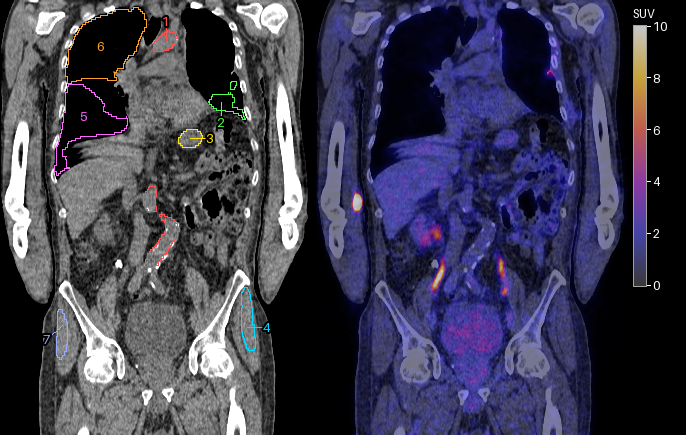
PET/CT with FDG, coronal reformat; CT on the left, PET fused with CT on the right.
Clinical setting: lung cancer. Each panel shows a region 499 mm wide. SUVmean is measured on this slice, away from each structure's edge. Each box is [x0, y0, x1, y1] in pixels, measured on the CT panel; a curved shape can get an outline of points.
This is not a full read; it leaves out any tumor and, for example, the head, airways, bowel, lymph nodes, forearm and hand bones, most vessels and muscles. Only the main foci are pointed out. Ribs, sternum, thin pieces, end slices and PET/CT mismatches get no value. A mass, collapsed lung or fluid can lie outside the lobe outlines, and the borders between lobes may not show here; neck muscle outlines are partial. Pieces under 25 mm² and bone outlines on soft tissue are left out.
The plane lies in the middle of the trunk.
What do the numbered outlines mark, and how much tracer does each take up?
1: aorta, mean SUV 1.6, below the liver
2: lower lobe of the left lung, mean SUV 0.3, well below the liver
3: stomach with its contents, mean SUV 2.1, similar to the liver
4: left gluteus medius, mean SUV 1.0
5: lower lobe of the right lung, mean SUV 0.2, well below the liver
6: upper lobe of the right lung, mean SUV 0.4, well below the liver
7: right gluteus medius, mean SUV 1.0
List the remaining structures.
Bladder: [126, 300, 186, 365]; SUV up to 4.0 here
Right kidney: [93, 214, 111, 243]
Liver: [58, 156, 143, 239]; mean SUV 2.0
Middle lobe of the right lung: [72, 79, 127, 117]; mean SUV 0.4, well below the liver
Upper lobe of the left lung: [181, 9, 241, 108]; mean SUV 0.4, well below the liver
Pancreas: [176, 161, 185, 171]
Heart muscle: outline 186,86 197,90 204,97 205,110 191,125 173,126 169,123 168,118 171,120 186,120 196,110 194,97 187,93 180,93 181,88; mean SUV 1.2, below the liver
Left atrium: [159, 88, 177, 115] and [148, 96, 154, 102]; mean SUV 1.7, similar to the liver
Right atrium: [127, 96, 158, 130]; mean SUV 1.5, below the liver
Left ventricle: [168, 94, 195, 119]; mean SUV 1.6, below the liver
Left common iliac artery: [149, 266, 163, 291]; mean SUV 2.3, above the liver
Right iliac artery: [128, 264, 148, 291]; mean SUV 1.9, similar to the liver
Left iliac vein: [190, 315, 193, 327] and [155, 289, 160, 291]
Right iliac vein: [112, 315, 119, 329]
IVC: [128, 210, 148, 263] and [122, 171, 135, 207] and [128, 124, 144, 141] and [126, 150, 130, 156]; mean SUV 1.5, below the liver
Portal or splenic vein: [170, 165, 175, 170]
Pulmonary artery: [137, 54, 177, 76]; mean SUV 1.5, below the liver
Left gluteus minimus: [228, 298, 244, 355]; mean SUV 1.1
Right gluteus minimus: [65, 302, 81, 353]; mean SUV 1.0
Left iliopsoas muscle: [185, 268, 231, 331] and [218, 386, 227, 396]; mean SUV 1.1 away from the focus
Right iliopsoas muscle: [74, 277, 116, 336] and [85, 388, 97, 404]; mean SUV 1.0
Left iliac bone and acetabulum: outline 237,270 241,270 247,277 248,284 245,284 238,291 229,309 227,320 224,324 224,348 222,350 208,351 202,357 198,355 194,374 189,368 190,347 195,337 208,327 220,307 225,303; mean SUV 1.1
Left pubis: [162, 386, 172, 402]; mean SUV 1.3
Right iliac bone and acetabulum: outline 65,279 69,281 75,301 86,318 103,336 110,337 116,341 122,352 125,367 121,378 117,376 117,366 114,363 110,363 107,359 89,357 87,355 86,337 82,331 81,324 68,300 59,291 59,287; mean SUV 1.0
Right pubis: [142, 390, 151, 404]
Left femur: [200, 349, 232, 378] and [226, 386, 244, 434]; mean SUV 0.7
Right femur: [84, 354, 113, 383] and [78, 426, 88, 434]; mean SUV 0.6
Left humerus: [277, 82, 301, 216] and [261, 2, 287, 35]; mean SUV 0.6
Right humerus: [5, 120, 28, 220]; mean SUV 0.5
Left scapula: [237, 4, 262, 29]; mean SUV 0.9
Right scapula: [35, 9, 64, 35] and [28, 0, 38, 3]; mean SUV 1.0
Right ribs: [103, 7, 114, 12] and [82, 13, 93, 20] and [70, 26, 77, 33] and [65, 41, 71, 48] and [62, 56, 67, 68] and [61, 82, 66, 91] and [59, 105, 64, 117] and [53, 135, 58, 147] and [51, 169, 55, 181] and [59, 208, 64, 216]
Left ribs: [190, 4, 201, 8] and [211, 9, 221, 14] and [228, 22, 236, 31] and [233, 37, 238, 46] and [235, 56, 240, 68] and [239, 81, 245, 93] and [243, 107, 250, 119] and [251, 139, 256, 149] and [252, 171, 256, 185] and [245, 208, 249, 216]
Increased uptake in or close to the right kidney lies at [106, 234, 111, 241]; SUV up to 4.6 here.
A focus of increased uptake lies over the left psoas muscle, at [186, 287, 190, 295]; SUV up to 7.0 here. Focal uptake in the left lung field, in or next to the upper lobe of the left lung, at [230, 69, 237, 76]: SUV up to 4.7 here.
There is also increased uptake at [35, 191, 45, 211] (peak above the display maximum of SUV 10), outside the named organs. Uptake is also increased at [115, 259, 128, 291], [114, 225, 124, 239] and [182, 259, 187, 278] (brightest of these: peak above the display maximum of SUV 10).